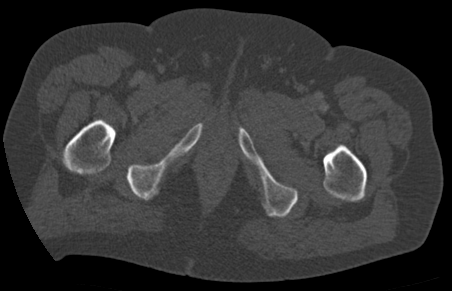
CT, axial slice, bone window.
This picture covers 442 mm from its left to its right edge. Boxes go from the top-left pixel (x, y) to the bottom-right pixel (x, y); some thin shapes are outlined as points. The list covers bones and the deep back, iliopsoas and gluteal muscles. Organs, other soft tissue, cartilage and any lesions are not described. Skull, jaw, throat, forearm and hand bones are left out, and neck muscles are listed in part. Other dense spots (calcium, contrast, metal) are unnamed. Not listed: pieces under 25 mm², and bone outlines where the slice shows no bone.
Pelvis.
Labeled structures:
Left ischiopubic ramus and ischium: outline (238, 125) (247, 131) (254, 150) (274, 180) (297, 192) (296, 203) (283, 217) (272, 217) (264, 209) (263, 188) (238, 143)
Right ischiopubic ramus and ischium: outline (200, 122) (202, 129) (196, 143) (166, 165) (156, 194) (148, 200) (135, 195) (127, 181) (127, 168) (134, 164) (156, 164)
Left femur: (323, 144) to (366, 200)
Right femur: (63, 119) to (115, 173)
Left gluteus maximus: (241, 202) to (393, 257)
Right gluteus maximus: (34, 176) to (162, 232)
Left iliopsoas muscle: (331, 128) to (348, 144)
Right iliopsoas muscle: (97, 96) to (116, 118)